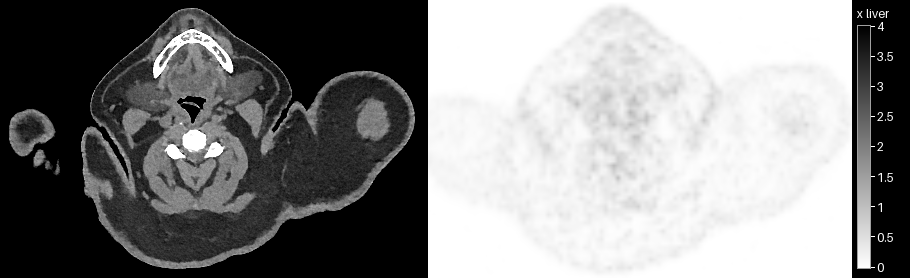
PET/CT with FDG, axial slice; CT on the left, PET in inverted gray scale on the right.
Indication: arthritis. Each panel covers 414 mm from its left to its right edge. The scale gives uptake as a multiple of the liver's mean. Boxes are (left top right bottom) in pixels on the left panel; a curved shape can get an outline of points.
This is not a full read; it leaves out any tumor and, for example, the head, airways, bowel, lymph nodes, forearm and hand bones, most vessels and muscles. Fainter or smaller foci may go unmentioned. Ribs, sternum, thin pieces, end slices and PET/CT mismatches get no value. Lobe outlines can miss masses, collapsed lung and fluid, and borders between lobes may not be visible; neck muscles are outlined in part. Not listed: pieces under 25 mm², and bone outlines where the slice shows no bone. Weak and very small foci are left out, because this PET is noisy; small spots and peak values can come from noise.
Level of the middle cervical spine.
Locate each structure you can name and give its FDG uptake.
Outlined structures:
Cervical vertebrae (parts of two levels): (184 130 204 149) and (208 142 221 151) and (167 145 180 154) and (210 152 221 157) and (170 153 180 158)